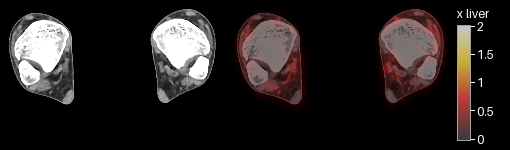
18F-FDG PET/CT, transverse slice; left: CT; right: fused PET/CT.
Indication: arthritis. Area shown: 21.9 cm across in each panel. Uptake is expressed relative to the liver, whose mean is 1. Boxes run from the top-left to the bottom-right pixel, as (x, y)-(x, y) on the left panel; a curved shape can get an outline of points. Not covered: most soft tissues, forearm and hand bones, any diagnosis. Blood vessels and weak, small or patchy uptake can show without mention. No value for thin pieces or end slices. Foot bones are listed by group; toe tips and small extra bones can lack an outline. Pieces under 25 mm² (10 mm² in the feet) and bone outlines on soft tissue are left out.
Ankle or foot level.
Left fibula, (189, 56)-(208, 78), mean uptake 0.1 times the liver's. Right fibula, (18, 60)-(39, 84), mean uptake 0.1 times the liver's. Left tibia, (154, 19)-(209, 70), mean uptake 0.1 times the liver's. Right tibia, (15, 20)-(68, 71), mean uptake 0.1 times the liver's.